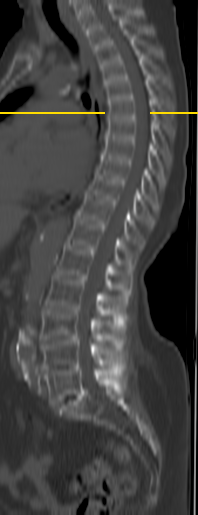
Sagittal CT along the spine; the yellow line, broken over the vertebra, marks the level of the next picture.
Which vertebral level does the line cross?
The slice is at T6.
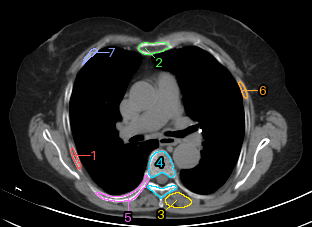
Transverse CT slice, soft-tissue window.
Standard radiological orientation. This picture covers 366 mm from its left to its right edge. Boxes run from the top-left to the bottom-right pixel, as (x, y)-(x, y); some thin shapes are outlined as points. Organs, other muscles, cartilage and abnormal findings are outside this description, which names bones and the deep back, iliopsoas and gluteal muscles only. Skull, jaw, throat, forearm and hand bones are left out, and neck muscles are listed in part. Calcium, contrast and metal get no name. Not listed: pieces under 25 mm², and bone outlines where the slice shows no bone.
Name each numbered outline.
1: right rib 6
2: sternum
3: left paraspinal muscles
4: T6
5: right rib 7
6: left rib 4
7: right rib 3
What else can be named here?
Left rib 3: (209, 50)-(220, 61)
Left rib 6: (237, 148)-(244, 175)
Right rib 4: (65, 83)-(71, 102)
Right rib 5: (63, 115)-(69, 133)
Left scapula: (236, 139)-(268, 187)
Right scapula: (43, 130)-(78, 177)
Right paraspinal muscles: (134, 192)-(156, 207)